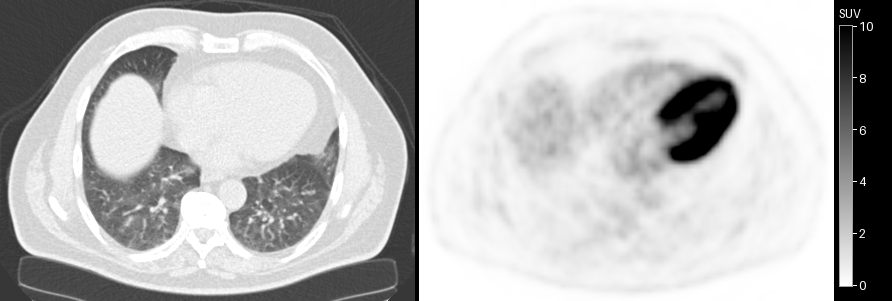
PET/CT with FDG, axial slice (lung window); CT on the left, PET in inverted gray scale on the right.
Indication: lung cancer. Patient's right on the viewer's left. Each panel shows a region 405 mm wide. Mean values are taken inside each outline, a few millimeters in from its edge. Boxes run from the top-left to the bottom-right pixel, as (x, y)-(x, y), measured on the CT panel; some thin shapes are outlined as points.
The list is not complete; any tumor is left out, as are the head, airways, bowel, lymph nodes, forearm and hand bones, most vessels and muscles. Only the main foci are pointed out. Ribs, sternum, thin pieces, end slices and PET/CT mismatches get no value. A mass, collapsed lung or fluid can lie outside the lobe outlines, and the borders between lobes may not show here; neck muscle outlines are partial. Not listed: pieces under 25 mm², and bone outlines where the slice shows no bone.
Lower chest and upper abdomen.
On this slice:
Liver: (92, 76)-(161, 169); SUVmean 2.3
Left lower lobe: (229, 158)-(333, 252); SUVmean 0.8, well below the liver
Right lower lobe: (81, 138)-(199, 251); SUVmean 0.8, well below the liver
Right middle lobe: outline (146, 45) (165, 47) (176, 53) (176, 60) (162, 82) (161, 104) (144, 78) (134, 74) (121, 75) (108, 87) (94, 110) (90, 135) (81, 138) (89, 98) (109, 65) (121, 55); SUVmean 0.4, well below the liver
Left upper lobe: outline (335, 125) (338, 125) (339, 151) (333, 177) (323, 174) (313, 164) (292, 158) (322, 153)
Myocardium: outline (289, 75) (299, 76) (313, 89) (316, 114) (304, 134) (287, 152) (271, 160) (257, 160) (251, 152) (273, 147) (299, 123) (309, 106) (308, 93) (299, 84) (285, 84) (272, 91) (250, 114) (235, 121) (231, 128) (226, 124) (226, 118) (265, 82); above SUV 10, the top of the scale
Left atrium: (205, 133)-(247, 168); SUVmean 2.4, similar to the liver
Right atrium: (166, 84)-(224, 146); SUVmean 1.9, below the liver
Left ventricle: (232, 84)-(308, 152); SUVmean 8.4, well above the liver
Right ventricle: (200, 61)-(291, 117); SUVmean 2.5, similar to the liver
Aorta: (218, 179)-(245, 209); SUVmean 1.9, below the liver
Left deep back muscles: (208, 249)-(250, 272); SUVmean 0.8
Right deep back muscles: (166, 247)-(196, 268); SUVmean 0.7
Left scapula: (342, 205)-(348, 216)
Right scapula: (50, 197)-(65, 218)
Sternum: (202, 36)-(239, 52)
Vertebrae (parts of three levels): (183, 193)-(224, 228) and (188, 233)-(197, 240) and (209, 235)-(221, 241) and (189, 241)-(222, 257) and (198, 260)-(204, 267)
Right ribs: (108, 39)-(133, 63) and (77, 90)-(88, 120) and (74, 147)-(80, 177) and (78, 201)-(105, 243) and outline (183, 223) (188, 229) (186, 235) (167, 254) (148, 260) (135, 260) (132, 257) (144, 255) (164, 245) (179, 232)
Left ribs: (302, 50)-(334, 92) and (340, 115)-(345, 146) and (331, 173)-(342, 205) and outline (224, 223) (229, 236) (251, 257) (245, 257) (232, 251) (226, 244) (220, 234) (220, 228) and outline (320, 226) (324, 226) (321, 234) (305, 251) (288, 260) (282, 260) (290, 256)